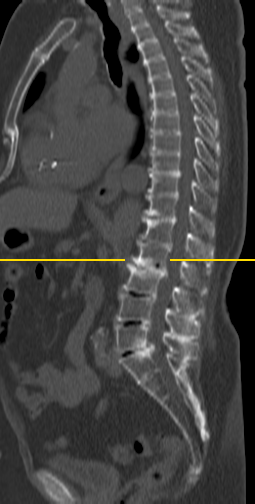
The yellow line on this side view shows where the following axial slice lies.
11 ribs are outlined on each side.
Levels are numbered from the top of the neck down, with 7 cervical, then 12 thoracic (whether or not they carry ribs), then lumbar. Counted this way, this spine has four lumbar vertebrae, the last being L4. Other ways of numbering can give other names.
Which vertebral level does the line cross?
The line crosses the L1 vertebral body.
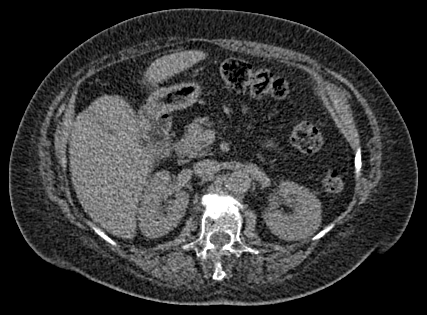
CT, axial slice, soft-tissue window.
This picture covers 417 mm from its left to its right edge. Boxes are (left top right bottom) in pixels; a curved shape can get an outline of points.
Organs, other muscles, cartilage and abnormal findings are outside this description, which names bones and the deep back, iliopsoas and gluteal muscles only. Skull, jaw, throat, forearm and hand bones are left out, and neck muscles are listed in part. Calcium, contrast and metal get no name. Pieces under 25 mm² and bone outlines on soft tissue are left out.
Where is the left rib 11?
At (313 224 332 238).
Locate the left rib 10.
At (355 148 360 170).
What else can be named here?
L1: (182 195 256 257)
Right paraspinal muscles: (143 253 211 286)
Left paraspinal muscles: (227 253 288 286)
Right psoas muscle: (184 219 192 235)
Part of T12: (213 262 224 280)
Right rib 11: (92 227 112 243)
Left psoas muscle: (246 213 255 238)